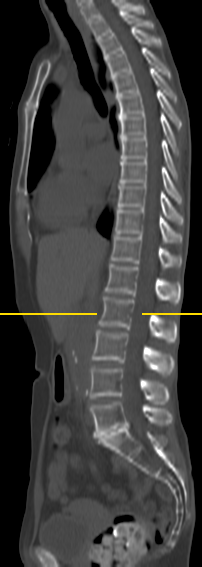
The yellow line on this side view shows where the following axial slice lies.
Level: L2.
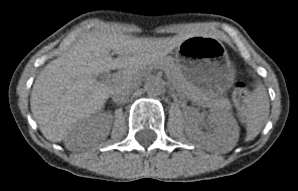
Transverse CT slice, soft-tissue window.
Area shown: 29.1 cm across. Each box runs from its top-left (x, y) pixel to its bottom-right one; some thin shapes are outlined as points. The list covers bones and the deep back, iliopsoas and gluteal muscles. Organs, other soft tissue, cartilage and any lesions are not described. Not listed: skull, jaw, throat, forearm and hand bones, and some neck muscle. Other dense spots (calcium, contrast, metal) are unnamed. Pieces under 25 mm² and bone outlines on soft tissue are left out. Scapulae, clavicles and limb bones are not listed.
[{"structure": "L2 vertebra", "location": "outline (137, 99) (158, 101) (164, 115) (164, 134) (193, 148) (148, 149) (157, 140) (157, 133) (147, 126) (133, 133) (133, 140) (142, 149) (100, 151) (127, 138) (130, 109)"}, {"structure": "left 9th rib", "location": "(258, 68) to (265, 75)"}, {"structure": "left 10th rib", "location": "(269, 88) to (274, 98)"}, {"structure": "left 11th rib", "location": "(264, 122) to (271, 132)"}, {"structure": "right 10th rib", "location": "(27, 77) to (32, 86)"}, {"structure": "right 11th rib", "location": "(27, 116) to (35, 127)"}, {"structure": "left deep back muscles", "location": "(152, 150) to (217, 176)"}, {"structure": "right deep back muscles", "location": "(78, 153) to (143, 176)"}, {"structure": "left psoas", "location": "(167, 105) to (181, 135)"}, {"structure": "right psoas", "location": "(113, 110) to (125, 136)"}]